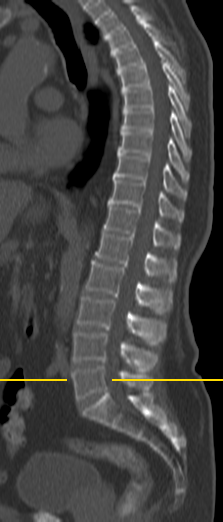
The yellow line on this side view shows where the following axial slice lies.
The slice is at L5.
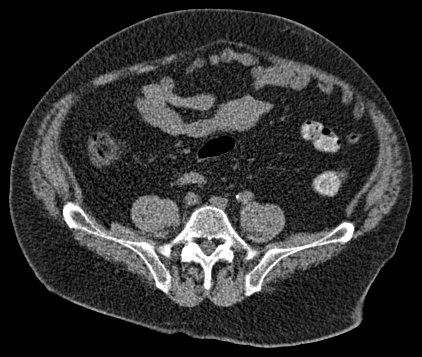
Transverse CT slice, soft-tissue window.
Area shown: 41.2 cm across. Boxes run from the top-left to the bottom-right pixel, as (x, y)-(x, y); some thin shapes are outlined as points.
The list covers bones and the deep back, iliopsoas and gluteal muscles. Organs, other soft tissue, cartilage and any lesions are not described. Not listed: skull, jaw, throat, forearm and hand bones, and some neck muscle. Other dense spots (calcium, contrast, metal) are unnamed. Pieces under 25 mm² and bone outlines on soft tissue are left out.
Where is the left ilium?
Outline (343, 221) (353, 224) (350, 239) (305, 248) (282, 257) (264, 275) (259, 290) (245, 294) (246, 275) (269, 249) (296, 248) (319, 240).
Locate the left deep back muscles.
At (214, 268)-(242, 304).
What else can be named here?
Left gluteus medius: (268, 243)-(344, 282)
Right psoas: (134, 197)-(178, 231)
Sacrum: (159, 244)-(170, 256) and (246, 249)-(258, 259)
Left iliacus: (272, 238)-(296, 247)
Right ilium: outline (68, 201) (78, 203) (88, 219) (102, 231) (117, 238) (150, 244) (170, 275) (167, 293) (157, 287) (154, 275) (136, 251) (116, 240) (69, 227) (63, 219) (63, 206)
Right gluteus medius: outline (72, 231) (102, 238) (133, 252) (148, 269) (147, 279) (118, 260) (108, 259) (75, 242)
L5 vertebra: outline (206, 206) (224, 212) (230, 227) (247, 246) (237, 247) (233, 243) (228, 246) (231, 259) (220, 257) (211, 265) (208, 288) (205, 287) (202, 265) (196, 260) (183, 258) (191, 250) (191, 243) (210, 257) (220, 244) (226, 242) (226, 238) (191, 236) (188, 240) (174, 242) (185, 230) (192, 214)
Left psoas: (240, 203)-(282, 239)
Right iliacus: (108, 223)-(142, 239)
Right deep back muscles: (172, 263)-(202, 304)